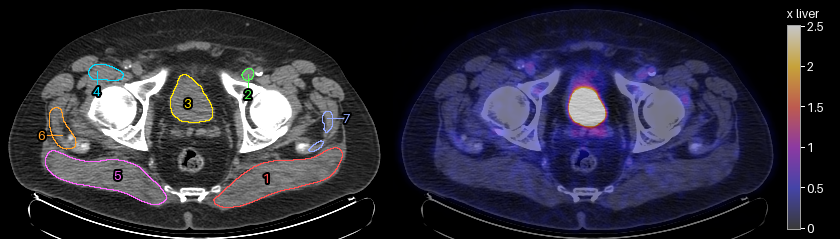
PET/CT with FDG, axial view; left: CT; right: fused PET/CT.
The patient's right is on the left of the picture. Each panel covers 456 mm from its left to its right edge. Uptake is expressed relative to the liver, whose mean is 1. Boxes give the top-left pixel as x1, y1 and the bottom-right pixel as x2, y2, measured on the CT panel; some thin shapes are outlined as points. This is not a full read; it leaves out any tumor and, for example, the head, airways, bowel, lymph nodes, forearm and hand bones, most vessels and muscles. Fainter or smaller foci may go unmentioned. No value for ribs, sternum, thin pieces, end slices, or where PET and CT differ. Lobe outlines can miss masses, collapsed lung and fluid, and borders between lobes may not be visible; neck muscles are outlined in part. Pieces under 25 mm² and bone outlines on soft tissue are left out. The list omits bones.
Pelvis.
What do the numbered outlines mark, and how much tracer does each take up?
1: left gluteus maximus, mean uptake 0.2 times the liver's
2: left external iliac or femoral vein
3: urinary bladder, peak over 2.5 x liver, where the scale ends
4: right iliopsoas, mean uptake 0.3 times the liver's
5: right gluteus maximus, mean uptake 0.2 times the liver's
6: right gluteus medius, mean uptake 0.3 times the liver's
7: left gluteus medius
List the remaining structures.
Left external iliac or femoral artery: x1=254 y1=67 x2=262 y2=75
Right femoral artery: x1=122 y1=61 x2=130 y2=69
Right femoral vein: x1=132 y1=63 x2=142 y2=74
Left gluteus minimus: x1=293 y1=100 x2=314 y2=137; mean uptake 0.3 times the liver's
Right gluteus minimus: x1=70 y1=112 x2=92 y2=138
Left iliopsoas: x1=262 y1=66 x2=305 y2=87; mean uptake 0.2 times the liver's
On PET there is increased uptake at x1=176 y1=87 x2=211 y2=125, in or next to the urinary bladder (peak over 2.5 x liver, where the scale ends).